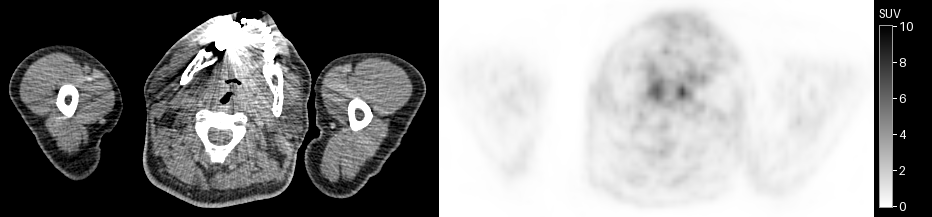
[18F]FDG PET/CT, axial view; CT on the left, PET in inverted gray scale on the right.
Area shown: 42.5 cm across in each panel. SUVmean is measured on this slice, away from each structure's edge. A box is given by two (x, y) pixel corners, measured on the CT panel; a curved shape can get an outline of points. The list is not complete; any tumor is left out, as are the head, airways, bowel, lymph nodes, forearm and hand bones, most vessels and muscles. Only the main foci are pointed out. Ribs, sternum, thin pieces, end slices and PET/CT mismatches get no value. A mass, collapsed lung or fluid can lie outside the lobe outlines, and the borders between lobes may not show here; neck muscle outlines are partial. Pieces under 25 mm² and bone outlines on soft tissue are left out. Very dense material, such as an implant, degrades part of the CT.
Level of the upper cervical spine.
The left humerus is at (348, 98)-(371, 131), SUVmean about 1.1. The right humerus is at (57, 84)-(78, 116), SUVmean about 1.1. Cervical vertebra, (196, 111)-(246, 162), SUVmean about 1.7.
An area of increased uptake lies at the level of the upper neck, left of the midline, in front of the spine, covering (205, 62)-(268, 107); peak SUV 7.5 in this picture. There is a focus of increased uptake at the level of the upper neck, over 4 cm in front of the spine (peak SUV 2.9 in this picture), at (230, 19)-(239, 28).